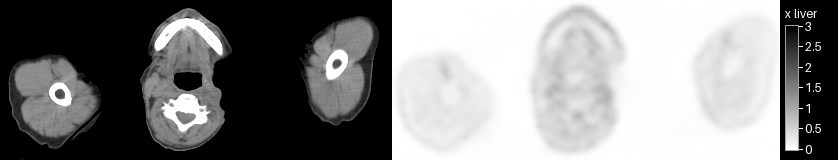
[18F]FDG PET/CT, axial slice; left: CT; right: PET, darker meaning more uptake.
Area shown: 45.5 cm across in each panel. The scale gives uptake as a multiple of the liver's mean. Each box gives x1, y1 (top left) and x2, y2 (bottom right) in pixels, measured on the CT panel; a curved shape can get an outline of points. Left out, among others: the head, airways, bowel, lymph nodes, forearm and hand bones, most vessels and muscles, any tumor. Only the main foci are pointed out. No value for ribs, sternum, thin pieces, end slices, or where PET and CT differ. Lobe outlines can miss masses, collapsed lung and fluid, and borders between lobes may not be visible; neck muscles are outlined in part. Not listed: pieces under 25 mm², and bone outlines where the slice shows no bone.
Level of the middle cervical spine.
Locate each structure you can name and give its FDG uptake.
Left humerus x1=327 y1=49 x2=347 y2=78: mean uptake 0.2 times the liver's. Right humerus x1=49 y1=82 x2=70 y2=105: mean uptake 0.2 times the liver's. Cervical vertebrae (parts of two levels): x1=180 y1=94 x2=194 y2=100 and x1=162 y1=97 x2=207 y2=131.